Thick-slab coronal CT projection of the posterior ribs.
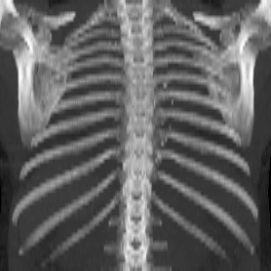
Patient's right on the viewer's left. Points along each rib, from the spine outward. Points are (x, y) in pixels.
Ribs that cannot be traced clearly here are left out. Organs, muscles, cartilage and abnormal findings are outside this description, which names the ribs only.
Right 1st rib: (104, 8)
Right 2nd rib: (105, 18) (84, 29) (65, 40)
Left 2nd rib: (185, 21)
Right 3rd rib: (107, 33) (87, 37)
Left 3rd rib: (165, 29) (186, 33) (208, 42)
Right 4th rib: (108, 45) (87, 49)
Left 4th rib: (166, 42) (187, 45)
Right 5th rib: (109, 61) (88, 62)
Left 5th rib: (167, 59) (188, 62)
Right 6th rib: (110, 76) (88, 79) (69, 86)
Left 6th rib: (168, 76) (189, 78)
Right 7th rib: (110, 95) (89, 99) (68, 103)
Left 7th rib: (168, 93) (189, 96) (210, 102)
Right 8th rib: (109, 112) (88, 118) (67, 126)
Left 8th rib: (168, 114) (189, 118) (209, 123)
Right 9th rib: (109, 133) (88, 143) (67, 149)
Left 9th rib: (167, 133) (188, 139) (208, 147)
Right 10th rib: (108, 153) (86, 168) (65, 176)
Left 10th rib: (166, 153) (187, 163) (207, 172)
Right 11th rib: (107, 181) (85, 198) (64, 212)
Left 11th rib: (165, 177) (185, 189) (206, 202)
Right 12th rib: (106, 210) (84, 230) (64, 246)
Left 12th rib: (164, 207) (185, 224) (205, 238)